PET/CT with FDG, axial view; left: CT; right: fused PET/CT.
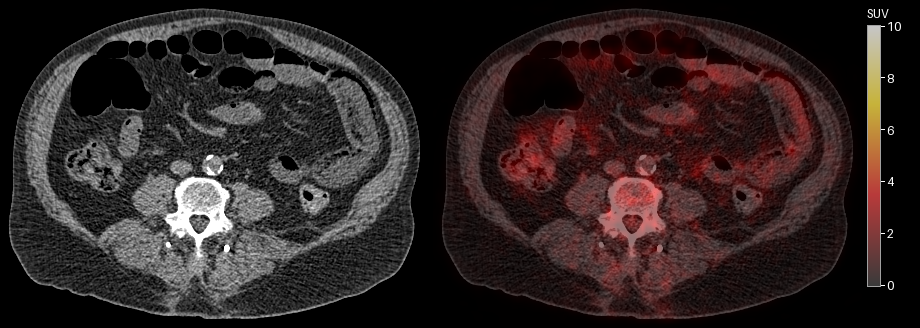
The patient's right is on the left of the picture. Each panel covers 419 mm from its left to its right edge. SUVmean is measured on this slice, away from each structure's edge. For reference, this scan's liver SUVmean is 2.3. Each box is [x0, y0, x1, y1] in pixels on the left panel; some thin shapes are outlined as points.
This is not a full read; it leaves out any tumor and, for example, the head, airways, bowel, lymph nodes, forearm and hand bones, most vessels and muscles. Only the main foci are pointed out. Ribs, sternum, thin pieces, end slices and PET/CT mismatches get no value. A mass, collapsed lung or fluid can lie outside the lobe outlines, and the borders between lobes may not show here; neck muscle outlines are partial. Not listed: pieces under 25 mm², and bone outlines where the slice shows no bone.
The slice passes through the abdomen.
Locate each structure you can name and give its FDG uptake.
Anatomy and uptake:
Aorta: [203, 155, 222, 174]; SUVmean 1.4, below the liver
Inferior vena cava: [170, 161, 191, 174]; SUVmean 1.6, below the liver
Left deep back muscles: [206, 235, 273, 291]; SUVmean 0.9
Right deep back muscles: [117, 228, 193, 284]; SUVmean 0.9
Left psoas: [234, 184, 269, 221]; SUVmean 1.0
Right psoas: [135, 176, 174, 214]; SUVmean 1.0
Vertebra: [166, 179, 231, 246]; SUVmean 2.4